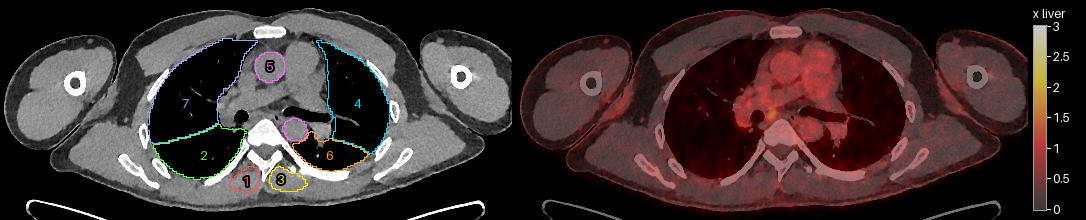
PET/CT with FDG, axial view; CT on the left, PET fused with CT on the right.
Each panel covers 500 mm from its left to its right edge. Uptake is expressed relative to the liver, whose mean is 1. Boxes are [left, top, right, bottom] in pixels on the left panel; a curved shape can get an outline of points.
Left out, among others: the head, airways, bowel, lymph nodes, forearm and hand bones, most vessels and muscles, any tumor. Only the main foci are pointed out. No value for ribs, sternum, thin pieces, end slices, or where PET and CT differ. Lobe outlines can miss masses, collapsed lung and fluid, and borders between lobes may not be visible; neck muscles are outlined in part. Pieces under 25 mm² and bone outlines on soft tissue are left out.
Thoracic level.
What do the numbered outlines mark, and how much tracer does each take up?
1: right deep back muscles, mean uptake 0.3 times the liver's
2: right lower lobe, mean uptake 0.3 times the liver's
3: left deep back muscles, mean uptake 0.3 times the liver's
4: left upper lobe, mean uptake 0.3 times the liver's
5: aorta, mean uptake 0.8 times the liver's
6: left lower lobe, mean uptake 0.4 times the liver's
7: right upper lobe, mean uptake 0.2 times the liver's
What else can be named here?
Pulmonary artery: outline 292,46 305,46 314,53 316,63 313,69 293,85 284,86 273,100 263,105 251,109 229,109 232,99 238,95 282,86 288,77 288,52; mean uptake 0.9 times the liver's
Left humerus: [451, 65, 472, 88]; mean uptake 0.1 times the liver's
Right humerus: [63, 71, 86, 96]; mean uptake 0.2 times the liver's
Left scapula: [375, 147, 412, 179]
Right scapula: outline 121,154 125,154 136,166 140,167 145,176 150,181 157,183 157,186 150,186 145,180 124,168 120,162
Sternum: [253, 26, 284, 37]
Vertebrae (parts of two levels): [249, 120, 283, 145] and [247, 151, 258, 159] and [272, 151, 281, 159] and [259, 157, 280, 182] and [250, 158, 258, 162] and [287, 164, 295, 173]
Right ribs: [147, 69, 168, 98] and [138, 124, 148, 148] and outline 244,140 247,141 249,147 230,175 216,183 202,186 201,182 218,175 228,166 240,151 and [152, 159, 170, 177]
Left ribs: [366, 61, 387, 85] and [389, 101, 399, 121] and [375, 138, 390, 160] and outline 284,140 307,165 325,172 342,170 348,174 339,180 329,180 302,173 292,156 282,147
A focus of increased uptake lies in the chest, near the midline, next to the pulmonary artery and the spine, at [252, 112, 258, 118]; peak uptake 1.6 times the liver's mean.